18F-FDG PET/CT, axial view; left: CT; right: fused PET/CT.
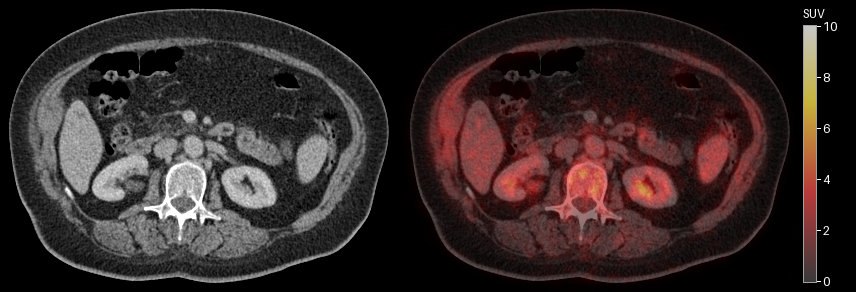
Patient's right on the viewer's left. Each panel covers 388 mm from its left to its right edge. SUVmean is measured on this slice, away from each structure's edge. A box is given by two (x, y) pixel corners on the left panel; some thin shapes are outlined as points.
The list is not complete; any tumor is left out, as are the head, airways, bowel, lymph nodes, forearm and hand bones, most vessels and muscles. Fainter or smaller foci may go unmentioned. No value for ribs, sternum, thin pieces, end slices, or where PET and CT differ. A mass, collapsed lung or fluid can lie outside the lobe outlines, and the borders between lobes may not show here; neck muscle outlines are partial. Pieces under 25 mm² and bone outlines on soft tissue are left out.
Abdomen.
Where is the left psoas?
At (210, 180)-(220, 207).
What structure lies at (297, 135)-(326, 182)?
Spleen, SUVmean 2.7.
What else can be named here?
Right kidney: (92, 155)-(146, 201); SUVmean 2.8
Left kidney: (221, 165)-(276, 208); SUVmean 2.9
Right psoas: (147, 171)-(159, 201)
Pancreas: (157, 123)-(169, 137)
Right deep back muscles: (100, 215)-(176, 253); SUVmean 0.9
Vertebra: outline (185, 161) (203, 168) (206, 186) (201, 204) (220, 218) (208, 216) (201, 221) (198, 215) (195, 218) (190, 216) (179, 227) (177, 216) (159, 218) (155, 210) (144, 209) (164, 201) (168, 170); SUVmean 3.7
Aorta: (183, 135)-(203, 156); SUVmean 2.2
Liver: (58, 100)-(102, 193); SUVmean 2.0
Inferior vena cava: (154, 138)-(176, 157); SUVmean 1.4
Left deep back muscles: (186, 220)-(259, 256); SUVmean 1.1
On PET there is increased uptake at (234, 180)-(251, 198), in or next to the left kidney (peak SUV 6.0 in this picture). Increased uptake in or close to the right kidney lies at (103, 180)-(114, 189); peak SUV 4.4 in this picture.